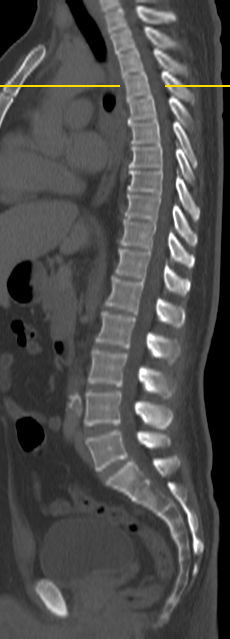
Sagittal CT along the spine; the yellow line, broken over the vertebra, marks the level of the next picture.
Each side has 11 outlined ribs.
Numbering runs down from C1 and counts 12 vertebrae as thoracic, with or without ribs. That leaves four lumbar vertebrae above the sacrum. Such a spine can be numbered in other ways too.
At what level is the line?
Level: T4.
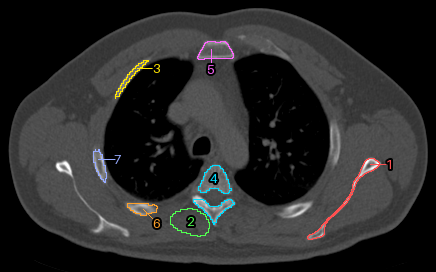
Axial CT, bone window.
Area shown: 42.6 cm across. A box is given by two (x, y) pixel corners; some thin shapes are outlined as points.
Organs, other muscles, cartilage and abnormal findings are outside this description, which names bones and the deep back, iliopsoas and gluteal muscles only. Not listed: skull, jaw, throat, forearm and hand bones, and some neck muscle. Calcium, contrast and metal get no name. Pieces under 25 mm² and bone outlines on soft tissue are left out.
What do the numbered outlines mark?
1: left scapula
2: right deep back muscles
3: right 2nd rib
4: T4 vertebra
5: sternum
6: right 4th rib
7: right 3rd rib
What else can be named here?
Left 2nd rib: (272, 46)-(289, 59)
Left 3rd rib: (329, 123)-(339, 165)
Left 4th rib: (278, 202)-(311, 218)
Right scapula: outline (60, 161) (67, 161) (70, 165) (76, 188) (88, 205) (106, 220) (126, 228) (128, 235) (112, 227) (92, 231) (99, 219) (76, 192) (73, 180) (57, 170) (56, 163)
Left deep back muscles: (220, 209)-(257, 235)